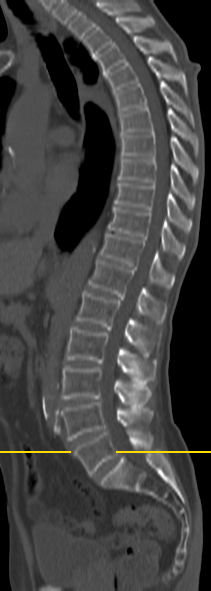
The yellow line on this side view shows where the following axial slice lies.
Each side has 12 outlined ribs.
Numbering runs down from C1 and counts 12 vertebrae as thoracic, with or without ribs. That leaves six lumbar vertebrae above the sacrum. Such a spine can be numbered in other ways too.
Level: L6.
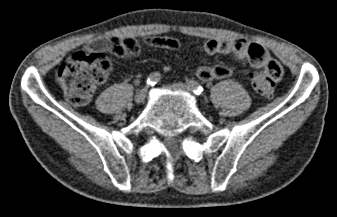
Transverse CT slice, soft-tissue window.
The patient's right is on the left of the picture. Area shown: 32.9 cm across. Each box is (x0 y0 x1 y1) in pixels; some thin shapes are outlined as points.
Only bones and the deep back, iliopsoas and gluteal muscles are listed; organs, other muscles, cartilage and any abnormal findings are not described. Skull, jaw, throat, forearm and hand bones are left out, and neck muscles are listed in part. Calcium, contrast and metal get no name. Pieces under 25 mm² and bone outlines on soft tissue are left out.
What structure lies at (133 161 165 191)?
Right paraspinal muscles.
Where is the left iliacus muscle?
Outline 286,92 288,93 282,102 279,102 271,110 254,119 241,122 242,118.
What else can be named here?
Right gluteus medius: outline 27,100 54,115 83,138 98,155 98,164 85,162 65,150 36,122 27,108
Left gluteus medius: outline 312,94 317,97 315,107 302,125 282,145 265,156 246,162 244,155 259,135
Left iliac bone: outline 306,61 317,71 317,80 308,96 267,123 246,144 225,188 213,191 215,161 226,148 232,129 268,114 282,103 292,93
L6: (122 89 211 134) and (150 144 168 157) and (184 144 191 157)
Right iliacus muscle: (73 111 95 122)
Right iliac bone: outline 30,66 37,69 44,90 56,103 85,123 111,134 112,143 128,168 129,190 119,190 113,184 98,151 83,134 33,100 22,88 22,75
Left psoas muscle: (210 81 248 114)
Right gluteus maximus: (69 158 105 184)
Left paraspinal muscles: (178 165 208 193)
Right psoas muscle: (96 83 132 113)
Sacrum: (193 129 229 153) and (112 131 132 153) and (139 146 145 154)
Left gluteus maximus: (236 155 275 184)